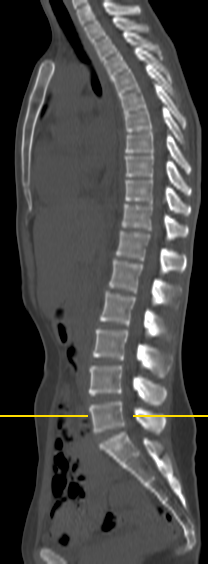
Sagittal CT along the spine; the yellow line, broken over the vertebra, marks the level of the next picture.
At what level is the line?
The line runs through the body of L5.
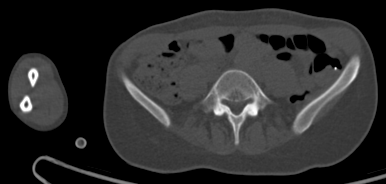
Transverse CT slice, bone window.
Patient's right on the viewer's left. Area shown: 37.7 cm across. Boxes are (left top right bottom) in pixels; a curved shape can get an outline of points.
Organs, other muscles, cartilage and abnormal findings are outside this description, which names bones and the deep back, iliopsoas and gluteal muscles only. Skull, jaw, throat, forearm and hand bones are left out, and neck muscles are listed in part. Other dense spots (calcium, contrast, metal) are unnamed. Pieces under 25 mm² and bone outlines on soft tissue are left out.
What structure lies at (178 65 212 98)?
Right psoas.
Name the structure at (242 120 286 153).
Left deep back muscles.
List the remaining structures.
Right deep back muscles: (178 117 232 152)
L5 vertebra: (200 70 270 144)
Right ilium: outline 120,72 167,113 169,127 134,100 125,88
Left ilium: outline 355,53 361,65 354,80 319,110 305,131 295,134 292,124 297,113 340,77
Left psoas: (256 60 295 95)
Left gluteus medius: (322 105 331 115)